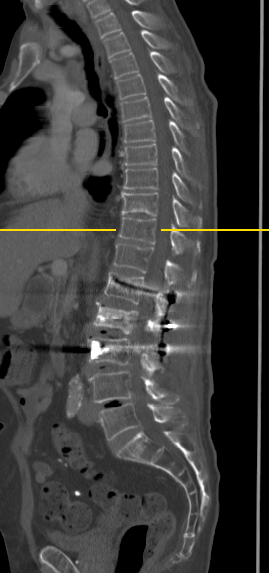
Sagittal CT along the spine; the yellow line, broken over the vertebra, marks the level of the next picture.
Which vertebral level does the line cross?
The line runs through the body of T11.
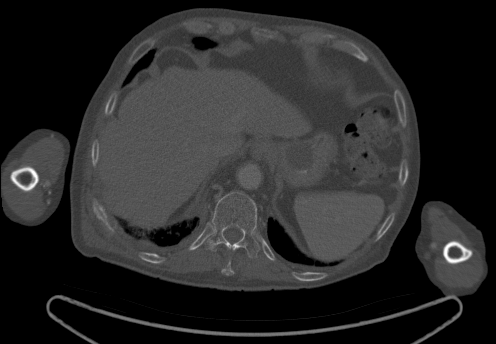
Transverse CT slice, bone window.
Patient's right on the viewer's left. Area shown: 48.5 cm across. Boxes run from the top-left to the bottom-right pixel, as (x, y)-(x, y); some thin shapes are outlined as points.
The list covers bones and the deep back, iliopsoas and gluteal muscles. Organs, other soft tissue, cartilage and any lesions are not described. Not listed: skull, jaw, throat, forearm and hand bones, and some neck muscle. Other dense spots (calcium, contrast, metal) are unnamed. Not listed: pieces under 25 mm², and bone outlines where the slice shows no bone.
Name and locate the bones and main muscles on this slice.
On this slice:
- Part of T10: (221, 262)-(233, 275)
- T11 vertebra: (204, 191)-(259, 256)
- Left 7th rib: (394, 91)-(405, 125)
- Left 8th rib: (399, 161)-(407, 184)
- Left 9th rib: (376, 214)-(393, 238)
- Left 10th rib: (293, 273)-(325, 280)
- Left 11th rib: (254, 229)-(274, 259)
- Right 6th rib: (129, 41)-(152, 62)
- Right 7th rib: (106, 93)-(116, 114)
- Right 8th rib: (92, 141)-(97, 164)
- Right 9th rib: (94, 201)-(112, 229)
- Right 10th rib: (140, 253)-(163, 263)
- Right 11th rib: (190, 222)-(213, 248)
- Left humerus: (443, 240)-(471, 264)
- Right humerus: (10, 166)-(38, 191)
- Left deep back muscles: (235, 254)-(283, 278)
- Right deep back muscles: (172, 250)-(223, 269)